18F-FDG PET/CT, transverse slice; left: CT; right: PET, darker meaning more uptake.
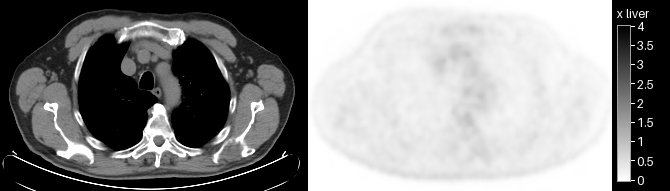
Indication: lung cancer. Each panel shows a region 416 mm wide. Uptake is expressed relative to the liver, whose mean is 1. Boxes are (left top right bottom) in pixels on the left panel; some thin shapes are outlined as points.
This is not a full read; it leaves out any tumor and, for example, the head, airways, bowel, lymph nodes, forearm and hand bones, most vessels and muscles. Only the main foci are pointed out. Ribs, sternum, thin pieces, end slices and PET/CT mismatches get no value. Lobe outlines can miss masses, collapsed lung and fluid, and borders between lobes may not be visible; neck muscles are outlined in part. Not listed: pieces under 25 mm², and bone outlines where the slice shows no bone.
Thoracic level.
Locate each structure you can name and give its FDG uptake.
Left lower lobe: (175 133 203 147). The left upper lobe is at (172 39 229 142), mean uptake 0.3 times the liver's. Right upper lobe, (79 35 156 149), mean uptake 0.3 times the liver's. Aorta at (162 73 179 101). Left deep back muscles, (162 152 182 165), mean uptake 0.5 times the liver's. The right deep back muscles are at (133 153 154 165), mean uptake 0.4 times the liver's. Left scapula: outline 259,101 262,102 263,107 254,114 253,121 244,136 247,144 254,150 253,152 243,155 243,145 240,142 228,143 215,160 213,156 225,140 239,136 248,126 251,120 251,103. The right scapula is at outline 47,102 57,104 57,125 71,141 83,144 91,150 92,161 80,152 75,152 68,157 57,153 65,149 66,142 55,126 54,114 44,108. The sternum is at (123 21 173 42). Vertebrae (parts of two levels), (146 112 171 137) and outline 150,138 158,148 167,140 184,155 180,156 164,149 147,151 134,157 135,150 145,147 and (155 151 162 166), mean uptake 0.8 times the liver's. Right ribs at (75 51 85 79) and (75 112 82 125) and outline 144,134 147,139 143,146 134,150 128,156 116,157 114,155 119,151 137,145 142,140 and (88 137 103 149). Left ribs at (215 55 227 78) and (229 99 235 112) and (214 127 229 143) and outline 172,133 179,144 189,150 200,150 199,153 191,155 176,148 170,141 170,135.